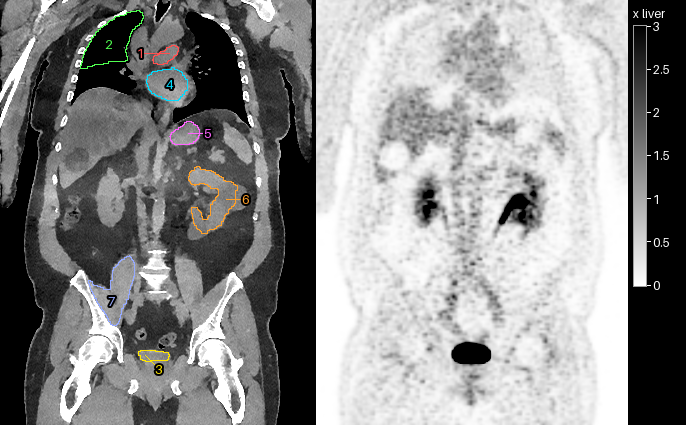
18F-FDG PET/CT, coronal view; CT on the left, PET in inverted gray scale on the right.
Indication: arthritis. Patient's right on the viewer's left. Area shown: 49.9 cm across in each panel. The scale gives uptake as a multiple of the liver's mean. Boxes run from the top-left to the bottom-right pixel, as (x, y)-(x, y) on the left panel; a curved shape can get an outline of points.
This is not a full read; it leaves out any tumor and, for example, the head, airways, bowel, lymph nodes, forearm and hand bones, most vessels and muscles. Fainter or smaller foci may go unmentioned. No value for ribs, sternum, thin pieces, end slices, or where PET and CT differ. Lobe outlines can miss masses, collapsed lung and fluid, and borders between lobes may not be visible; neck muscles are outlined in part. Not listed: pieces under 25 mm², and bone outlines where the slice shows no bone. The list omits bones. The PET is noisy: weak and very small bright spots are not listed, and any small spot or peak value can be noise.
The plane lies in the middle of the trunk.
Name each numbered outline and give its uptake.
1: pulmonary artery, mean uptake 1.2 times the liver's
2: right upper lobe, mean uptake 0.3 times the liver's
3: urinary bladder, peak over 3 x liver, where the scale ends
4: left atrium, mean uptake 1.0 times the liver's
5: stomach, mean uptake 1.0 times the liver's
6: left kidney, mean uptake 1.4 times the liver's
7: right iliopsoas, mean uptake 0.4 times the liver's
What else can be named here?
Left adrenal gland: (175, 155)-(183, 169)
Right adrenal gland: (133, 145)-(137, 149)
Right kidney: (95, 167)-(123, 225); mean uptake 2.0 times the liver's
Liver: (58, 86)-(139, 186) and (145, 110)-(155, 143); mean uptake on this slice 0.8 times the whole liver's mean
Left lower lobe: (173, 87)-(248, 123); mean uptake 0.2 times the liver's
Right lower lobe: outline (84, 80) (114, 80) (123, 84) (134, 84) (134, 86) (129, 93) (103, 84) (88, 86) (81, 90) (71, 101) (77, 81); mean uptake 0.3 times the liver's
Right middle lobe: (77, 62)-(134, 83); mean uptake 0.4 times the liver's
Left upper lobe: (185, 11)-(242, 94); mean uptake 0.4 times the liver's
Pancreas: (211, 155)-(223, 161)
Spleen: (222, 121)-(251, 163); mean uptake 0.9 times the liver's
Aorta: (151, 22)-(182, 49) and (152, 185)-(165, 229); mean uptake 1.1 times the liver's
Left iliac artery: (185, 307)-(187, 318)
Right iliac artery: (124, 310)-(128, 316)
Left iliac vein: outline (167, 277) (175, 285) (178, 296) (184, 306) (185, 316) (182, 324) (177, 318) (175, 306) (171, 301) (171, 292) (163, 284); mean uptake 1.2 times the liver's
Right iliac vein: (132, 271)-(140, 303) and (127, 307)-(135, 324); mean uptake 1.3 times the liver's
Inferior vena cava: (135, 99)-(151, 176) and (136, 191)-(145, 240); mean uptake 1.1 times the liver's
Portal and splenic vein: (210, 149)-(223, 156)
Left gluteus medius: (232, 289)-(255, 351); mean uptake 0.4 times the liver's
Right gluteus medius: (51, 287)-(79, 354); mean uptake 0.4 times the liver's
Left gluteus minimus: outline (227, 305) (229, 306) (229, 329) (234, 335) (240, 351) (235, 351) (230, 340) (223, 333) (220, 319) (222, 311); mean uptake 0.5 times the liver's
Right gluteus minimus: (73, 295)-(90, 340); mean uptake 0.5 times the liver's
Left iliopsoas: (175, 257)-(225, 325); mean uptake 0.3 times the liver's
On PET there is increased uptake at (135, 341)-(174, 364), in or next to the urinary bladder (peak over 3 x liver, where the scale ends). Increased uptake in or close to the left kidney lies at (182, 192)-(220, 225), (208, 176)-(214, 181) and (213, 185)-(220, 199); brightest of these: peak over 3 x liver, where the scale ends. Increased uptake in or close to the right kidney lies at (102, 182)-(120, 221); peak over 3 x liver, where the scale ends. The bladder's uptake reaches beyond its CT outline.